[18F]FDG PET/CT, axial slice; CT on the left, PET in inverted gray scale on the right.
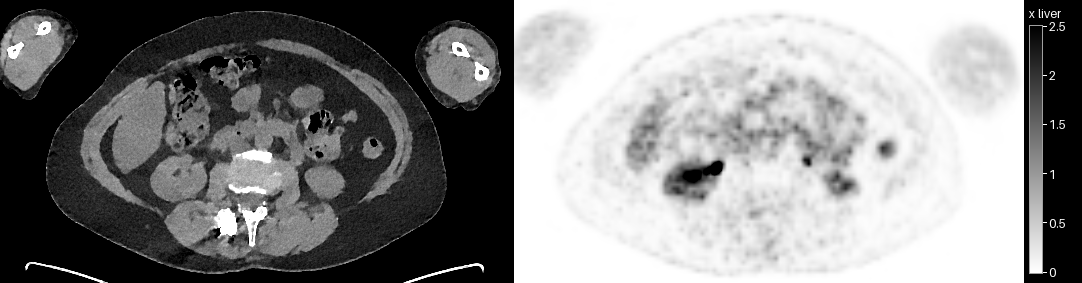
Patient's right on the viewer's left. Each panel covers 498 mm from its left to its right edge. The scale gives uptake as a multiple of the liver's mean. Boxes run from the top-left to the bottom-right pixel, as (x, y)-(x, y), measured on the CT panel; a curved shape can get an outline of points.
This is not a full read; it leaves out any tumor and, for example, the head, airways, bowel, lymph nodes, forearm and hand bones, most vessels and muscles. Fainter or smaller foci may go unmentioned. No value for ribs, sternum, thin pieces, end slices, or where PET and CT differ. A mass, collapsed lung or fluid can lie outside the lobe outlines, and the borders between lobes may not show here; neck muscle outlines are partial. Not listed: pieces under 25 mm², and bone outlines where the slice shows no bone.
The slice passes through the abdomen.
Anatomy and uptake:
Left kidney: (305, 167)-(343, 197); about 1.3 x liver
Right kidney: (150, 155)-(206, 199); about 1.8 x liver
Liver: (112, 81)-(165, 171); here 0.8 times the whole liver's mean
Aorta: (255, 134)-(272, 148); about 0.9 x liver
IVC: (229, 138)-(248, 153)
Left paraspinal muscles: (258, 212)-(331, 254); about 0.2 x liver
Right paraspinal muscles: (171, 213)-(245, 255); about 0.2 x liver
Left psoas muscle: (283, 162)-(297, 200); about 0.2 x liver
Right psoas muscle: (208, 164)-(225, 201); about 0.2 x liver
Vertebrae (parts of two levels): (244, 152)-(271, 157) and (228, 181)-(273, 194) and (241, 207)-(267, 246); about 0.3 x liver
On PET there is increased uptake at (163, 161)-(208, 183), in or next to the right kidney (peak above the display maximum of 2.5 x liver).
There is also increased uptake at (290, 158)-(295, 164) (peak above the display maximum of 2.5 x liver).